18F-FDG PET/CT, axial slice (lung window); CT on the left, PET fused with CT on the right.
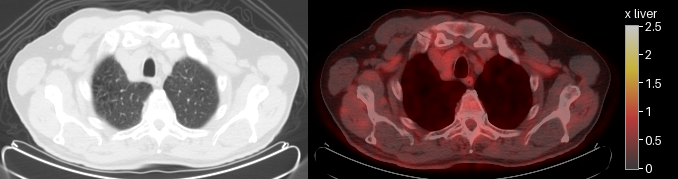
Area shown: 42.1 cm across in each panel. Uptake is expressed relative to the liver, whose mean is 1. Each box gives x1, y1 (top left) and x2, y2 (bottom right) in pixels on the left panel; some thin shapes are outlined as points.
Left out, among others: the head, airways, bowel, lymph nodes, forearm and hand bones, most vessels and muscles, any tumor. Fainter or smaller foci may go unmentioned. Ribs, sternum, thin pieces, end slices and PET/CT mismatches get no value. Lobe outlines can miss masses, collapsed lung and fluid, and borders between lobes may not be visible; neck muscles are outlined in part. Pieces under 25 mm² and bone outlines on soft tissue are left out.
Thoracic level.
On this slice:
- Left upper lobe: x1=163 y1=56 x2=218 y2=128; mean uptake 0.3 times the liver's
- Right upper lobe: x1=91 y1=55 x2=151 y2=130; mean uptake 0.3 times the liver's
- Left deep back muscles: x1=162 y1=136 x2=182 y2=151; mean uptake 0.4 times the liver's
- Right deep back muscles: x1=133 y1=136 x2=155 y2=151; mean uptake 0.5 times the liver's
- Left clavicle: x1=162 y1=33 x2=180 y2=47; mean uptake 0.5 times the liver's
- Right clavicle: x1=122 y1=32 x2=140 y2=46; mean uptake 0.5 times the liver's
- Left scapula: outline 257,84 266,88 267,95 256,108 258,115 254,126 256,139 250,141 253,131 249,121 243,117 231,122 216,138 217,132 244,109 250,90; mean uptake 0.3 times the liver's
- Right scapula: outline 49,85 56,86 61,92 63,110 93,130 96,135 90,134 81,125 69,120 62,128 63,142 59,143 54,140 61,125 56,117 53,103 45,96 45,88; mean uptake 0.4 times the liver's
- Sternum: x1=126 y1=21 x2=172 y2=37
- Vertebrae (parts of two levels): x1=146 y1=93 x2=171 y2=117 and outline 164,118 168,118 169,125 182,134 183,139 167,134 158,143 158,140 149,134 136,139 133,137 145,128 151,119 154,128 160,132 165,126; mean uptake 0.7 times the liver's
- Right ribs: x1=99 y1=34 x2=117 y2=54 and x1=81 y1=84 x2=90 y2=99 and outline 144,115 147,118 147,122 143,127 136,129 127,137 118,138 115,136 120,132 134,128 142,121 and x1=90 y1=118 x2=101 y2=128
- Left ribs: x1=188 y1=48 x2=205 y2=63 and x1=218 y1=77 x2=225 y2=90 and x1=216 y1=106 x2=225 y2=119 and outline 173,114 175,120 185,129 204,132 197,136 187,135 181,129 172,125 171,117